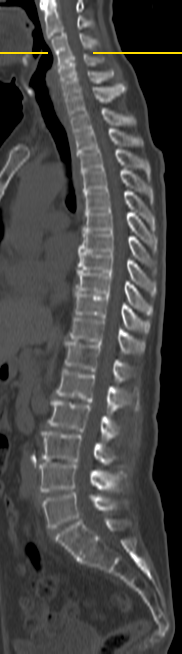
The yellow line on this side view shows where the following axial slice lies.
The line runs through the body of C4.
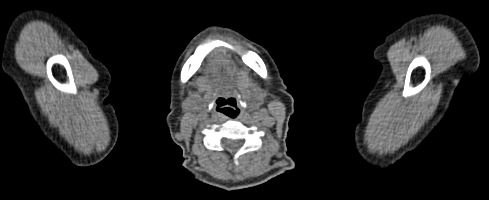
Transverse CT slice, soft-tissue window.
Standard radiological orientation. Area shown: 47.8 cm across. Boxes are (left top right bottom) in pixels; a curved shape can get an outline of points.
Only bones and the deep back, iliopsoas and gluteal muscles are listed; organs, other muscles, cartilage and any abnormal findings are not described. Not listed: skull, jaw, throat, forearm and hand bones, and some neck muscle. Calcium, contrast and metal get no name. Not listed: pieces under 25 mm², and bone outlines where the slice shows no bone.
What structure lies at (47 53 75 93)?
Right humerus.
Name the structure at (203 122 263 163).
C4 vertebra.
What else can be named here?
Left humerus: (403 55 430 96)